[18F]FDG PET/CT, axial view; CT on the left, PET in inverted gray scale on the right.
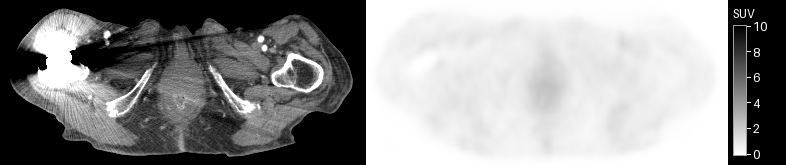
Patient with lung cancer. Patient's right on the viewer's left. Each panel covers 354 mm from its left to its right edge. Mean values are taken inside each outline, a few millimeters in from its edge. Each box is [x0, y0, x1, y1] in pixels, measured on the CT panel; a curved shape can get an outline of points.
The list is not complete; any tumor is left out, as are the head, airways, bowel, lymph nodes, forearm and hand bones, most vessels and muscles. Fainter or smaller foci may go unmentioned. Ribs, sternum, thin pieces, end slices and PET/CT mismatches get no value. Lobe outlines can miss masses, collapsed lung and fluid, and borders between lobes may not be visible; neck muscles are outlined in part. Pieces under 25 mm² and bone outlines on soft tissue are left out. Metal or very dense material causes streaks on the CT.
The slice passes through the pelvis.
The left gluteus maximus is at [236, 99, 312, 144], SUVmean 0.8. Right gluteus maximus [57, 96, 135, 142]: SUVmean 0.8. Left inferior pubic (ischiopubic) ramus and ischium, outline 209,65 215,68 228,89 237,97 255,103 256,107 258,105 250,115 242,115 231,106 209,70, SUVmean 0.8. Right inferior pubic (ischiopubic) ramus and ischium outline 148,70 150,75 132,106 121,115 109,116 106,103 127,94: SUVmean 0.7. The left femur is at [272, 53, 323, 92], SUVmean 0.5. Right femur [38, 43, 87, 89]: SUVmean 0.4.